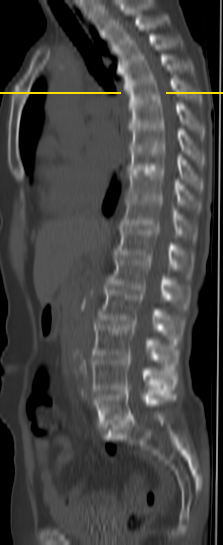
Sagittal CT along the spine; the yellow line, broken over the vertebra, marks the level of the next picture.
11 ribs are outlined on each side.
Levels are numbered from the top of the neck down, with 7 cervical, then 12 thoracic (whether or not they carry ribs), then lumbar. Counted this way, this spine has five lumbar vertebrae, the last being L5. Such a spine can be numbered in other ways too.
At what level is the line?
The line runs through the body of T6.
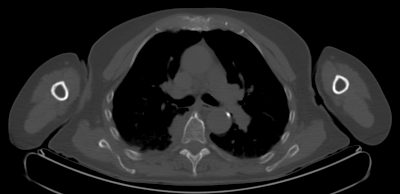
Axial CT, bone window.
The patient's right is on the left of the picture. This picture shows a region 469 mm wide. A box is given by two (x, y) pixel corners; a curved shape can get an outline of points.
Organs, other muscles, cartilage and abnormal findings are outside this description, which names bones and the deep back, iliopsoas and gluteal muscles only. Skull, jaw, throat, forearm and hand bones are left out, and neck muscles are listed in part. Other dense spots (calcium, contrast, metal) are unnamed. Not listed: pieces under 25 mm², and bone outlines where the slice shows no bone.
[{"structure": "T6 vertebra", "location": "(182, 113)-(205, 143) and outline (183, 150) (192, 155) (197, 155) (206, 150) (209, 152) (203, 155) (196, 163) (194, 175) (191, 161) (185, 155) (180, 153)"}, {"structure": "left 2nd rib", "location": "(243, 33)-(262, 53)"}, {"structure": "left 3rd rib", "location": "(284, 87)-(291, 99)"}, {"structure": "left 4th rib", "location": "(289, 111)-(294, 123)"}, {"structure": "left 5th rib", "location": "(281, 132)-(288, 143)"}, {"structure": "left 6th rib", "location": "(259, 152)-(273, 163)"}, {"structure": "left 7th rib", "location": "(208, 143)-(224, 156)"}, {"structure": "right 2nd rib", "location": "(131, 35)-(151, 65)"}, {"structure": "right 3rd rib", "location": "(107, 92)-(112, 103)"}, {"structure": "right 4th rib", "location": "(105, 110)-(110, 120)"}, {"structure": "right 5th rib", "location": "(110, 128)-(118, 139)"}, {"structure": "right 6th rib", "location": "(126, 150)-(140, 159)"}, {"structure": "sternum", "location": "(183, 16)-(210, 30)"}, {"structure": "left humerus", "location": "(332, 74)-(348, 94)"}, {"structure": "right humerus", "location": "(51, 81)-(68, 100)"}, {"structure": "left scapula", "location": "(266, 143)-(298, 170)"}, {"structure": "right scapula", "location": "(99, 138)-(134, 172)"}, {"structure": "left deep back muscles", "location": "(199, 156)-(225, 171)"}, {"structure": "right deep back muscles", "location": "(165, 156)-(190, 170)"}]